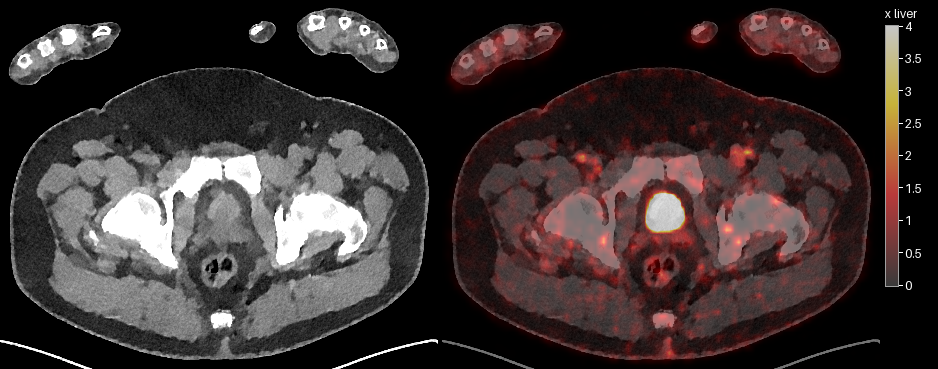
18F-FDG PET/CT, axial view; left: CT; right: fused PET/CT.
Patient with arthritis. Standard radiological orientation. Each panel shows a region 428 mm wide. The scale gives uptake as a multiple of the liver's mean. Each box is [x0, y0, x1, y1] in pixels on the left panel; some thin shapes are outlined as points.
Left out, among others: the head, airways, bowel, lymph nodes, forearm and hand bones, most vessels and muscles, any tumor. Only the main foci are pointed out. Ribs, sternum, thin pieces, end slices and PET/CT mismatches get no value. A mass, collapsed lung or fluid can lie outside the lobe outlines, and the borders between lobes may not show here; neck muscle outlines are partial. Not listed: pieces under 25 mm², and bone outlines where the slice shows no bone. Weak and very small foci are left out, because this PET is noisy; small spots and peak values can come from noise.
Pelvis.
| Structure | Location | Uptake |
|---|---|---|
| urinary bladder | [209, 190, 237, 217] | peak over 4 x liver, where the scale ends |
| left femoral artery | [305, 148, 310, 157] | - |
| right femoral artery | [134, 153, 144, 161] | - |
| left femoral vein | [289, 150, 301, 164] | - |
| right femoral vein | [145, 153, 159, 166] | - |
| left gluteus maximus | [246, 250, 387, 335] | mean uptake 0.2 times the liver's |
| right gluteus maximus | [57, 264, 199, 338] | mean uptake 0.2 times the liver's |
| right gluteus medius | [57, 213, 96, 263] | mean uptake 0.4 times the liver's |
| left iliopsoas | [312, 155, 345, 197] | mean uptake 0.2 times the liver's |
| right iliopsoas | [106, 158, 137, 190] | mean uptake 0.2 times the liver's |
| left acetabulum and ischium | [275, 207, 307, 265] | mean uptake 0.7 times the liver's |
| left pubic bone | [224, 155, 260, 194] | mean uptake 0.7 times the liver's |
| right acetabulum, ischium and pubic bone | outline 193,157 217,158 221,173 218,179 207,180 191,197 180,191 172,197 169,245 175,266 169,268 141,248 140,238 166,223 166,207 159,195 173,188 189,169 | mean uptake 0.6 times the liver's |
| coccyx or lowest sacrum | [212, 313, 232, 328] | - |
| left femur | [290, 192, 367, 254] | mean uptake 0.3 times the liver's |
| right femur | [100, 192, 160, 240] and [87, 229, 100, 246] | mean uptake 0.3 times the liver's |
On PET there is increased uptake at [203, 192, 242, 232], in or next to the urinary bladder (peak over 4 x liver, where the scale ends). The bladder's uptake reaches beyond its CT outline.